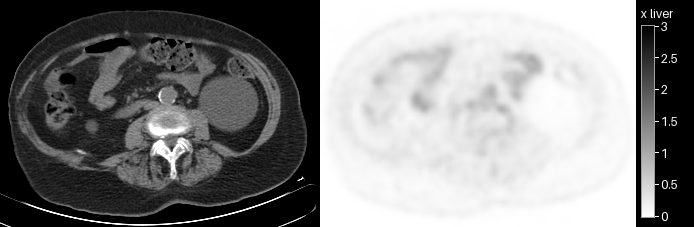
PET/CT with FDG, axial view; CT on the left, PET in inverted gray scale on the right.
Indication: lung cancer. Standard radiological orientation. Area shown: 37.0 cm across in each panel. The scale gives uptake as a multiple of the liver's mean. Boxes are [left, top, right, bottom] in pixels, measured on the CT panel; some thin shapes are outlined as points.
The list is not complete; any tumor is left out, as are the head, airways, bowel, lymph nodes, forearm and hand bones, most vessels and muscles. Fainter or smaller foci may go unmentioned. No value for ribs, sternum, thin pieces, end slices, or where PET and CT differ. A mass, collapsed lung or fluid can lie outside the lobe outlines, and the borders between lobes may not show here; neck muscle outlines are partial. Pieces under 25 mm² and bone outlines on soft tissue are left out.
Abdominal level.
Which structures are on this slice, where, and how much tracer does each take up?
| Structure | Location | Uptake |
|---|---|---|
| right kidney | [86, 122, 94, 130] | - |
| aorta | [158, 86, 176, 103] | mean uptake 0.8 times the liver's |
| inferior vena cava | [144, 100, 157, 108] | - |
| left deep back muscles | [179, 149, 219, 184] | mean uptake 0.2 times the liver's |
| right deep back muscles | [118, 157, 166, 188] | mean uptake 0.2 times the liver's |
| left psoas | [191, 110, 208, 138] | mean uptake 0.3 times the liver's |
| right psoas | [126, 118, 143, 148] | mean uptake 0.3 times the liver's |
| vertebrae (parts of two levels) | [150, 126, 178, 135] and [156, 128, 169, 132] and [176, 128, 183, 131] and [178, 138, 192, 151] and [150, 140, 162, 155] and outline 177,144 180,144 184,151 174,161 175,177 172,178 169,161 157,151 163,145 171,152 | - |